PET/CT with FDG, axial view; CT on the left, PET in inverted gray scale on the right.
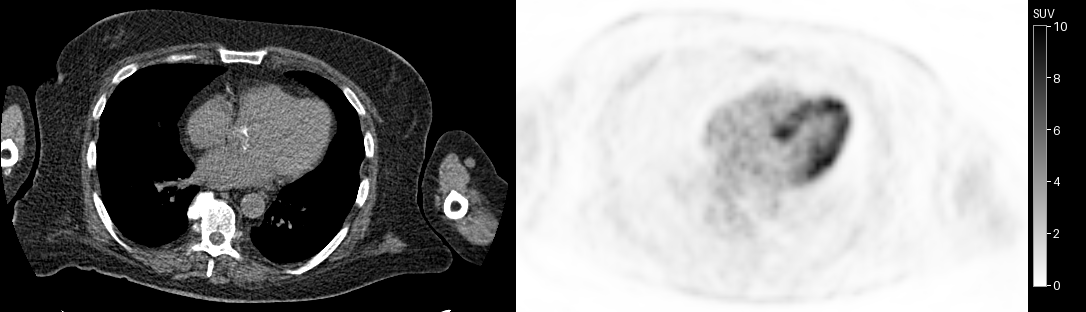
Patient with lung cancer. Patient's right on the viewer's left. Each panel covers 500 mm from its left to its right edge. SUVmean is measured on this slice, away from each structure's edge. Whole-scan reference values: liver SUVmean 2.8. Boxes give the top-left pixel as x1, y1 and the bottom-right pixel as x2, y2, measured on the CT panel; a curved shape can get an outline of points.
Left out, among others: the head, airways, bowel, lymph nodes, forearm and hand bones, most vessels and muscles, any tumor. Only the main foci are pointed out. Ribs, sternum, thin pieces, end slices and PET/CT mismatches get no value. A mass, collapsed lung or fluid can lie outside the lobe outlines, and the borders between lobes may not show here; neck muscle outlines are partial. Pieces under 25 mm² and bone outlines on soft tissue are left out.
The slice passes through the chest.
On this slice:
Left lower lobe: x1=252 y1=186 x2=356 y2=262; SUVmean 0.7, well below the liver
Right lower lobe: x1=97 y1=157 x2=193 y2=245; SUVmean 0.7, well below the liver
Right middle lobe: x1=97 y1=64 x2=223 y2=163; SUVmean 0.5, well below the liver
Left upper lobe: outline 288,72 307,72 327,80 342,92 356,112 364,144 364,157 357,170 357,189 342,185 300,186 323,162 338,131 338,117 328,97; SUVmean 0.3, well below the liver
Myocardium: outline 304,98 323,101 330,107 333,113 330,143 310,171 296,179 278,182 272,177 274,173 294,169 311,156 323,134 323,113 314,106 300,106 271,131 257,131 252,124; SUVmean 6.6, well above the liver
Left atrium: x1=200 y1=149 x2=270 y2=186; SUVmean 2.9, similar to the liver
Right atrium: x1=186 y1=100 x2=230 y2=148; SUVmean 2.7, similar to the liver
Left ventricle: x1=244 y1=107 x2=323 y2=174; SUVmean 4.4, above the liver
Right ventricle: x1=223 y1=84 x2=297 y2=123; SUVmean 3.0, similar to the liver
Aorta: x1=240 y1=193 x2=265 y2=219; SUVmean 2.0, below the liver
Left deep back muscles: x1=215 y1=258 x2=259 y2=282; SUVmean 0.8
Right deep back muscles: x1=163 y1=254 x2=207 y2=273; SUVmean 0.7
Left humerus: x1=444 y1=191 x2=467 y2=218; SUVmean 1.0
Right humerus: x1=1 y1=139 x2=17 y2=166; SUVmean 1.0
Sternum: x1=220 y1=49 x2=263 y2=63
Vertebrae (parts of two levels): x1=184 y1=196 x2=242 y2=260 and x1=208 y1=260 x2=213 y2=276; SUVmean 1.9
Right ribs: x1=112 y1=64 x2=134 y2=82 and x1=94 y1=97 x2=105 y2=119 and x1=87 y1=143 x2=96 y2=168 and outline 94,195 99,198 106,214 110,218 111,228 117,239 130,247 130,249 121,245 107,229 95,205
Left ribs: x1=345 y1=89 x2=364 y2=114 and x1=365 y1=133 x2=373 y2=157 and x1=355 y1=180 x2=367 y2=206 and outline 343,229 345,234 342,239 316,265 302,273 288,273 288,270 297,270 305,266